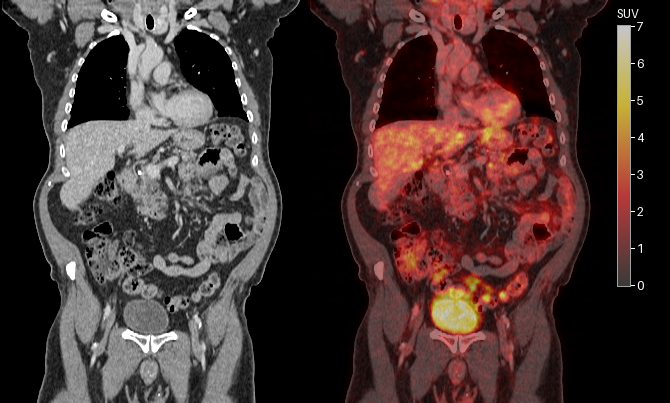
PET/CT with FDG, coronal reformat; left: CT; right: fused PET/CT.
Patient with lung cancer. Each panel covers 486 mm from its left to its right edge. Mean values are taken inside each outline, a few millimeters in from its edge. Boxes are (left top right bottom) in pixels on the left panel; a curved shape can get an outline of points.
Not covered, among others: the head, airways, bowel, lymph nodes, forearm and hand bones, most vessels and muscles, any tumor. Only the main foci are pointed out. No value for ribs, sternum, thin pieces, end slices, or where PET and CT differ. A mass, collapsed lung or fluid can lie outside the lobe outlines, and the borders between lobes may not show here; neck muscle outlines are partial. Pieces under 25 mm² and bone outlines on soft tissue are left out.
The plane lies in the middle of the trunk.
Urinary bladder (123 300 167 333): peak SUV 7.0 in this picture. The liver is at (60 120 177 209), SUVmean about 2.9. Right middle lobe (68 90 128 126): SUVmean about 0.5. Left upper lobe, (173 30 246 119), SUVmean about 0.5. Right upper lobe, (74 36 128 98), SUVmean about 0.4. Pancreas, (132 167 165 205) and (173 150 195 160) and (148 154 158 164), SUVmean about 2.0. Stomach (173 129 203 151): SUVmean about 3.0; in or next to it: peak SUV 5.1 in this picture. The left thyroid lobe is at (153 4 167 35), SUVmean about 1.6. Right thyroid lobe (133 2 144 29): SUVmean about 1.6. Myocardium, outline 185,86 199,88 210,97 213,110 207,123 190,126 189,128 171,123 171,118 176,122 194,122 199,120 206,111 206,103 201,96 195,93 178,95 179,90, SUVmean about 2.3. Left atrium: (161 96 175 115). Right atrium, (129 96 156 123), SUVmean about 1.7. Left ventricle, (170 94 205 121), SUVmean about 2.9. The aorta is at (138 47 163 80) and (151 94 163 106), SUVmean about 1.8. Left external iliac or femoral artery: (194 315 201 329). The left femoral artery is at (201 341 205 350). Right external iliac or femoral artery: (104 306 109 318). Right femoral artery at (93 343 95 348). Left external iliac or femoral vein: (189 321 199 350). Right external iliac or femoral vein: outline 110,311 114,311 114,321 109,326 103,346 100,346 100,341 105,331 105,324. Inferior vena cava at (134 120 149 128). Portal and splenic vein, (145 156 177 177) and (117 146 124 153), SUVmean about 1.8. The pulmonary artery is at (152 62 169 83), SUVmean about 1.6. Left iliopsoas (208 296 227 342): SUVmean about 0.7. Right iliopsoas, (74 281 100 342), SUVmean about 0.7. Left pubic bone (151 332 175 351): SUVmean about 1.6. The right pubic bone is at (122 330 148 351), SUVmean about 1.7. The right ilium is at (65 261 74 278), SUVmean about 1.4. Left clavicle (185 7 195 20): SUVmean about 0.7. The right clavicle is at (101 9 115 21), SUVmean about 0.7. The right ribs are at (108 30 118 36) and (89 43 95 48) and (78 58 83 65) and (72 75 76 81) and (70 90 74 96) and (65 103 70 113) and (62 120 67 130) and (60 146 64 156) and (62 167 69 175). Left ribs: (187 24 200 33) and (211 34 217 40) and (225 47 230 53) and (232 62 236 68) and (235 79 240 85) and (241 94 246 104) and (247 111 252 121) and (252 133 255 143) and (253 156 256 164).
Increased uptake in or close to the urinary bladder lies at (124 289 170 331); peak SUV 6.9 in this picture.
Further areas of uptake in the abdomen or pelvis: (161 279 170 290), (175 294 181 301), (192 292 196 297) and (133 270 136 275); brightest of these: peak over SUV 7, where the scale ends.